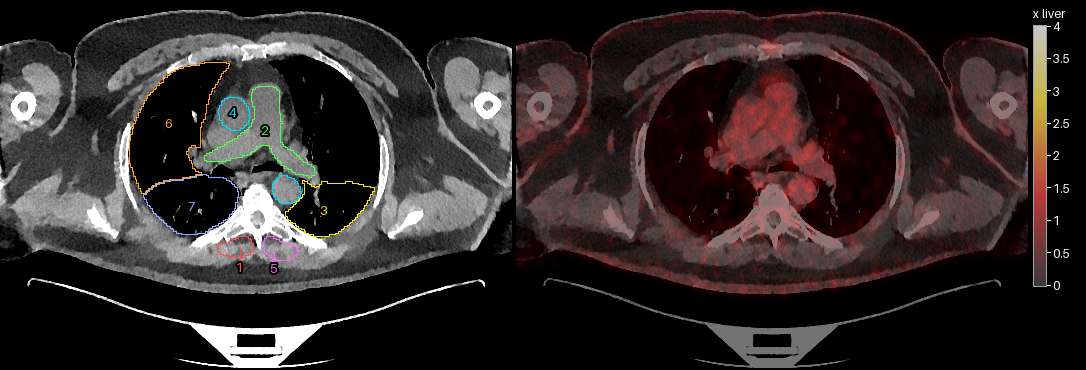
PET/CT with FDG, transverse slice; left: CT; right: fused PET/CT.
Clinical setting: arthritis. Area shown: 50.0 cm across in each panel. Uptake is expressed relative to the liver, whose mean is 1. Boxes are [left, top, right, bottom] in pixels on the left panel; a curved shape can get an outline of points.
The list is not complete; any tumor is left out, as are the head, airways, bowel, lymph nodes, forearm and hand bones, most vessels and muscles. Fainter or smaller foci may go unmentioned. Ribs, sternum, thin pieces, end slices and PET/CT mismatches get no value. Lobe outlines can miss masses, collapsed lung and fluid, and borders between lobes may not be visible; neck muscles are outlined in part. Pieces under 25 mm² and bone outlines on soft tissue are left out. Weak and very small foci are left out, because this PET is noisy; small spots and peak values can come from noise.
Chest.
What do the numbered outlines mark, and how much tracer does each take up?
1: right deep back muscles, mean uptake 0.3 times the liver's
2: pulmonary artery, mean uptake 0.9 times the liver's
3: left lower lobe, mean uptake 0.2 times the liver's
4: aorta, mean uptake 0.9 times the liver's
5: left deep back muscles, mean uptake 0.2 times the liver's
6: right upper lobe, mean uptake 0.2 times the liver's
7: right lower lobe, mean uptake 0.2 times the liver's
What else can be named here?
Left upper lobe: [272, 55, 380, 186]; mean uptake 0.2 times the liver's
Left humerus: [474, 91, 501, 117]; mean uptake 0.3 times the liver's
Right humerus: [9, 91, 36, 120]; mean uptake 0.3 times the liver's
Left scapula: [388, 211, 423, 237]
Right scapula: [87, 207, 117, 236]; mean uptake 0.4 times the liver's
Sternum: [239, 43, 269, 59]
Vertebrae (parts of two levels): outline 256,184 268,192 272,219 289,232 291,239 284,240 269,231 244,231 228,242 224,239 224,235 242,219 242,198 250,186 and [253, 234, 261, 248]; mean uptake 0.5 times the liver's
Right ribs: [167, 61, 182, 72] and outline 127,122 130,122 130,137 126,149 126,178 136,208 127,194 120,169 120,144 and outline 240,206 240,218 217,242 188,246 193,239 206,235 225,223
Left ribs: [320, 56, 350, 78] and [374, 135, 388, 206] and outline 275,207 293,226 320,239 325,246 318,248 298,242 275,219